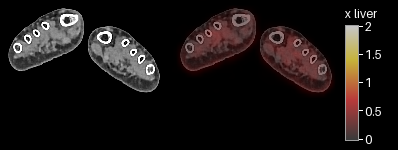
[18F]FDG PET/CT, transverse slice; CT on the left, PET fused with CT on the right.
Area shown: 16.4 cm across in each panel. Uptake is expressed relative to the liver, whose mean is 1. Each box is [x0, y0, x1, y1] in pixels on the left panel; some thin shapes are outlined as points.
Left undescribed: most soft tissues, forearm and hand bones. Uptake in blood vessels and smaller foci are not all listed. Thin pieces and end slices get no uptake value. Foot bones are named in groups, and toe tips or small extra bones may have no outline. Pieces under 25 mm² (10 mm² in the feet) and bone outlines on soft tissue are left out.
Ankle or foot level.
Left metatarsal bones at [95, 31, 111, 44] and [146, 65, 154, 74] and [138, 55, 145, 62] and [122, 40, 130, 47] and [131, 49, 136, 54]. The right metatarsal bones are at [60, 12, 78, 27] and [25, 29, 39, 42] and [14, 43, 21, 53] and [42, 22, 48, 28].